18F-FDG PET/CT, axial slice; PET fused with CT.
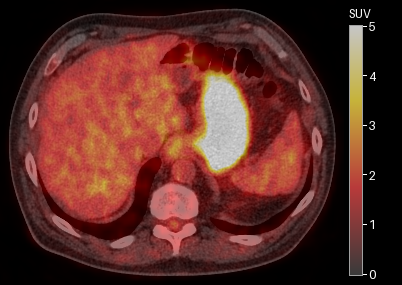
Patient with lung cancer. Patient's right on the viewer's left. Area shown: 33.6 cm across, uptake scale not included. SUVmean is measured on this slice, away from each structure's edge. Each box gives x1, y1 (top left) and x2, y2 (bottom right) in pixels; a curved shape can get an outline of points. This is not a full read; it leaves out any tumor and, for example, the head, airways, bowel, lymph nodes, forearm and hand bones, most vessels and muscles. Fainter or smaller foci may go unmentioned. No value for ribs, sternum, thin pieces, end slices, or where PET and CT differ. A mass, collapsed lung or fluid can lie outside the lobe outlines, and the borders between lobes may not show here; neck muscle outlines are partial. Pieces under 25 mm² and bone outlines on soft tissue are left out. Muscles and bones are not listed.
Level of the lung bases and upper abdomen.
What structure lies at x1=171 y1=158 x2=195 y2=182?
Aorta, SUVmean 1.7.
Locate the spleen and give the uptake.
At x1=231 y1=111 x2=303 y2=194; SUVmean 2.0.
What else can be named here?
Left lower lobe: outline 311,169 306,193 283,221 270,230 233,233 223,230 213,221 219,220 239,228 255,228 269,222 299,199
Stomach: x1=185 y1=75 x2=250 y2=173 and x1=157 y1=41 x2=199 y2=93; above SUV 5, the top of the scale
Right lower lobe: outline 154,158 159,165 147,189 144,213 135,227 122,236 99,237 80,230 57,214 46,199 45,192 66,217 76,222 109,225 131,210 136,202 140,171; SUVmean 0.8
Inferior vena cava: x1=137 y1=141 x2=152 y2=154
Liver: x1=37 y1=35 x2=187 y2=219; SUVmean 2.0